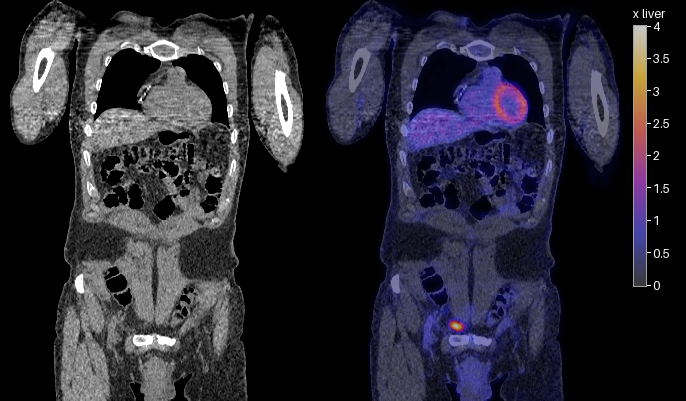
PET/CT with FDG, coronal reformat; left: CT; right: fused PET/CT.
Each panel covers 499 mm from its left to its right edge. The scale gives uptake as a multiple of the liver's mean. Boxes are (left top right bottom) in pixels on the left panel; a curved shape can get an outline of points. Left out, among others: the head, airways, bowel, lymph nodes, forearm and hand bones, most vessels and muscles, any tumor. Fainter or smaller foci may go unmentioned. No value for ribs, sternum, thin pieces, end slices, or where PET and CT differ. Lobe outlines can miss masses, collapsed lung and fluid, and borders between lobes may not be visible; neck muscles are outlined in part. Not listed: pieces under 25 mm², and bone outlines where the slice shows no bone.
The plane lies in the front part of the trunk.
Anatomy and uptake:
Gallbladder: (93 148 97 153)
Liver: (91 110 170 150); mean uptake on this slice 1.0 times the whole liver's mean
Right middle lobe: (94 76 144 119); mean uptake 0.1 times the liver's
Left upper lobe: outline 190,56 202,57 209,61 221,80 226,120 228,121 226,125 220,122 211,122 213,110 210,98 202,88 188,77 181,66 173,65 177,61 187,59; mean uptake 0.2 times the liver's
Right upper lobe: (105 51 158 78); mean uptake 0.1 times the liver's
Stomach: (157 130 189 147); mean uptake 0.3 times the liver's
Myocardium: outline 188,85 199,86 209,98 211,110 208,118 203,122 188,122 183,118 179,110 177,104 179,94; mean uptake 2.2 times the liver's
Left ventricle: (185 89 205 119); mean uptake 1.1 times the liver's
Right ventricle: (143 69 187 125); mean uptake 0.9 times the liver's
Right external iliac or femoral artery: (108 315 115 346)
Right femoral vein: (112 331 116 341)
Left iliopsoas: (216 306 218 317)
Right iliopsoas: (88 293 105 331); mean uptake 0.2 times the liver's
Left pubic bone near the pubic tubercle: (157 335 174 346)
Right pubic bone near the pubic tubercle: (133 334 152 346); mean uptake 0.5 times the liver's
Right ilium: (74 274 83 292)
Left humerus: (275 70 291 137); mean uptake 0.1 times the liver's
Right humerus: (32 47 53 93); mean uptake 0.2 times the liver's
Sternum: (145 40 178 60)
Right ribs: (121 42 130 47) and (105 57 109 65) and (96 79 100 88) and (91 102 95 112) and (85 124 90 135) and (83 151 89 164) and (87 181 93 194)
Left ribs: (214 61 219 71) and (223 82 227 93) and (227 105 231 116) and (232 130 236 141) and (230 160 234 173)
There is also increased uptake at (133 321 146 330) (peak over 4 x liver, where the scale ends).